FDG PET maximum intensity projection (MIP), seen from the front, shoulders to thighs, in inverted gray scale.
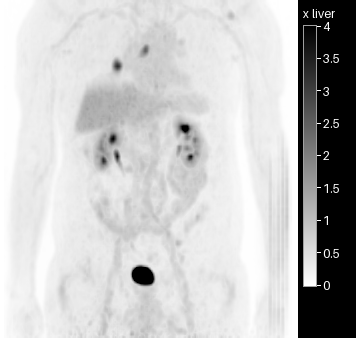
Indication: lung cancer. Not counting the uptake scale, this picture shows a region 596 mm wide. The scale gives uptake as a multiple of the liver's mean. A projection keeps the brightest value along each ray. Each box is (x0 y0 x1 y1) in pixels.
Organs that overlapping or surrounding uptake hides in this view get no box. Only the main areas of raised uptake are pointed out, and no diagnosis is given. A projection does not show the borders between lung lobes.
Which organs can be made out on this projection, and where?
Liver (73 82 175 140): around 1.1 on the scale as projected. Left kidney (169 117 205 173): peak above the display maximum of 4 x liver. Right kidney, (91 128 126 178), peak above the display maximum of 4 x liver. The bladder is at (129 264 155 288), peak above the display maximum of 4 x liver.
A focus of increased uptake lies in the right lung field, in or next to the middle lobe of the right lung, at (112 59 122 73); up to 3.3 x liver. There is a focus of increased uptake in the chest, near the midline (up to 2.4 x liver), at (140 44 149 58).